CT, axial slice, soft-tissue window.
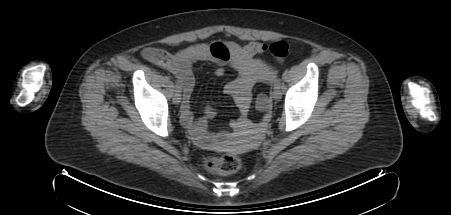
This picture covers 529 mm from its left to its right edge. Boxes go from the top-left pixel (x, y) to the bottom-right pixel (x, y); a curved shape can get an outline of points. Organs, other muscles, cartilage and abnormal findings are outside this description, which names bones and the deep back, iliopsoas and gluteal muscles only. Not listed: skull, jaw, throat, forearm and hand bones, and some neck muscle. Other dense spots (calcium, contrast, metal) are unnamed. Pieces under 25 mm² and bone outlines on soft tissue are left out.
The slice passes through the pelvis.
Left ilium at (285, 63) to (317, 130). Right ilium: (133, 70) to (167, 136). Sacrum: outline (251, 175) (253, 177) (233, 194) (228, 191) (218, 194) (213, 187) (199, 178) (199, 176) (204, 176) (212, 183) (240, 183). Left gluteus maximus: outline (360, 119) (364, 119) (360, 135) (347, 148) (297, 167) (270, 181) (259, 178) (268, 164) (304, 141). Right gluteus maximus at outline (87, 121) (123, 133) (168, 156) (193, 173) (198, 185) (189, 186) (163, 177) (139, 164) (104, 151) (92, 137). Left gluteus medius at (310, 67) to (365, 131). The right gluteus medius is at (82, 77) to (126, 130). Left gluteus minimus: outline (333, 67) (343, 69) (337, 90) (320, 117) (308, 125) (324, 89) (326, 74). Right gluteus minimus at outline (108, 73) (119, 78) (143, 127) (131, 120) (115, 100) (106, 84) (105, 75). Left iliopsoas: outline (321, 51) (329, 52) (331, 58) (324, 63) (309, 63) (303, 76) (284, 89) (282, 75) (302, 60). The right iliopsoas is at outline (122, 60) (142, 65) (167, 78) (172, 84) (172, 94) (168, 98) (164, 97) (151, 86) (141, 71) (121, 68) (118, 62).